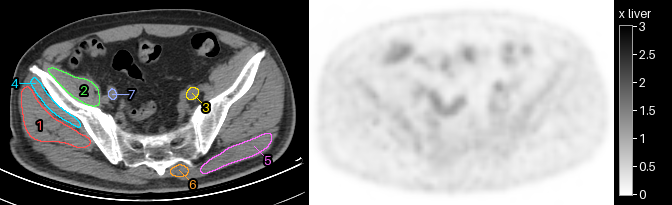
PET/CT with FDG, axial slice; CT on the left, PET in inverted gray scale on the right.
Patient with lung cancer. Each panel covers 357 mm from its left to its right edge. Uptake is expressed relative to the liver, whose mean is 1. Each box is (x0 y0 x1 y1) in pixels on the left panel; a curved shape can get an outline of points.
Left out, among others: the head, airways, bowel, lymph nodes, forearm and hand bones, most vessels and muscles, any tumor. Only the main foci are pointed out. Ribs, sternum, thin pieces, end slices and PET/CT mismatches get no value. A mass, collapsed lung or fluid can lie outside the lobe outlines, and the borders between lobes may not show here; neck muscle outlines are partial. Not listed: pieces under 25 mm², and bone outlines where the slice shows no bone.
The slice passes through the pelvis.
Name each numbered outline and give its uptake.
1: right gluteus medius, about 0.3 x liver
2: right iliopsoas muscle, about 0.3 x liver
3: left iliac vein
4: right gluteus minimus, about 0.4 x liver
5: left gluteus maximus, about 0.2 x liver
6: left paraspinal muscles
7: right iliac vein
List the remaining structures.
Left iliac artery: (200 85 205 89)
Right iliac artery: (102 95 107 101)
Right paraspinal muscles: (129 166 154 179); about 0.3 x liver
Right gluteus maximus: (35 143 123 180); about 0.2 x liver
Left gluteus medius: (224 70 281 141); about 0.3 x liver
Left gluteus minimus: outline 262,61 269,62 272,70 257,93 241,108 232,111 233,103 253,83; about 0.4 x liver
Left iliopsoas muscle: (205 48 254 98); about 0.2 x liver
Left iliac bone: outline 260,52 263,55 250,86 229,106 209,148 203,153 199,149 197,132 201,108 229,88 252,58; about 0.6 x liver
Right iliac bone: outline 33,66 48,74 73,98 98,109 106,116 115,144 116,162 107,158 82,121 53,99 41,79 30,69; about 0.6 x liver
Sacrum: (108 109 199 174); about 0.5 x liver